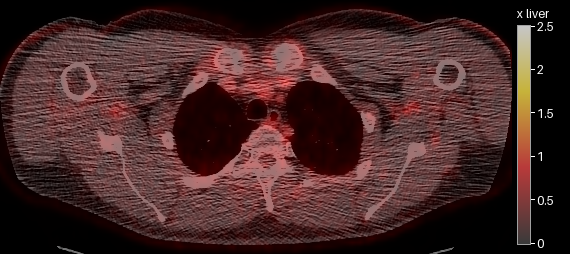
[18F]FDG PET/CT, transverse slice; fused image.
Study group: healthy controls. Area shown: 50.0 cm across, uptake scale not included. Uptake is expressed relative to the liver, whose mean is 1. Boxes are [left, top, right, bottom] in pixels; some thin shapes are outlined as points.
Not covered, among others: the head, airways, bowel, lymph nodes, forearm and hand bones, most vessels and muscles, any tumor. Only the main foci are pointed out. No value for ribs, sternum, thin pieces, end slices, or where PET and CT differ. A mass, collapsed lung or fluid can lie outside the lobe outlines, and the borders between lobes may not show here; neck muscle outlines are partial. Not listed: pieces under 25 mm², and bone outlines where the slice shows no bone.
Thoracic level.
[{"structure": "left upper lobe", "location": "[287, 82, 360, 174]", "uptake": "mean uptake 0.2 times the liver's"}, {"structure": "right upper lobe", "location": "[176, 85, 255, 173]", "uptake": "mean uptake 0.2 times the liver's"}, {"structure": "left deep back muscles", "location": "[274, 177, 308, 211]", "uptake": "mean uptake 0.4 times the liver's"}, {"structure": "right deep back muscles", "location": "[224, 175, 262, 211]", "uptake": "mean uptake 0.4 times the liver's"}, {"structure": "left clavicle", "location": "[271, 44, 303, 71]", "uptake": "mean uptake 0.3 times the liver's"}, {"structure": "right clavicle", "location": "[213, 48, 245, 74]", "uptake": "mean uptake 0.3 times the liver's"}, {"structure": "left humerus", "location": "[433, 59, 465, 90]", "uptake": "mean uptake 0.2 times the liver's"}, {"structure": "right humerus", "location": "[61, 62, 96, 101]", "uptake": "mean uptake 0.3 times the liver's"}, {"structure": "left scapula", "location": "outline 412,142 422,142 424,153 407,165 396,190 367,217 369,208 383,199 394,187"}, {"structure": "right scapula", "location": "outline 99,129 119,137 125,171 141,197 128,183 120,156 115,151 106,151 102,147 and [150, 204, 164, 220]", "uptake": "mean uptake 0.4 times the liver's"}, {"structure": "vertebrae (parts of two levels)", "location": "[248, 126, 282, 145] and outline 268,146 282,147 283,159 294,170 278,174 271,184 271,209 266,208 263,187 253,171 236,177 232,174 238,164 249,160 252,149", "uptake": "mean uptake 0.4 times the liver's"}, {"structure": "right ribs", "location": "[183, 72, 207, 96] and [163, 132, 173, 148] and outline 247,143 247,154 233,164 229,173 210,185 194,188 184,182 184,178 216,174 238,155"}, {"structure": "left ribs", "location": "[311, 64, 336, 85] and [361, 113, 374, 131] and [285, 143, 292, 155] and [355, 161, 370, 179] and [304, 179, 326, 186]"}]